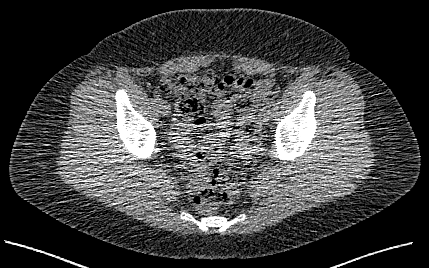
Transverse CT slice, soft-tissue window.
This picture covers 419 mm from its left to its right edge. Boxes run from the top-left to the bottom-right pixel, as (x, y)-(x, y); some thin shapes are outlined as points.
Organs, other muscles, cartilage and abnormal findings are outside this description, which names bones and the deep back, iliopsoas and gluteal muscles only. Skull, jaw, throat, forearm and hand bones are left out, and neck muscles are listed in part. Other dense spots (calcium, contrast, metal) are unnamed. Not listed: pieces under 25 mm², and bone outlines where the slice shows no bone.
Pelvis.
Left iliac bone and acetabulum: (275, 90)-(315, 160). The right iliac bone is at (115, 90)-(155, 157). Sacrum at (181, 212)-(244, 231). Left gluteus maximus at outline (361, 136) (368, 142) (371, 157) (365, 174) (348, 191) (301, 209) (277, 225) (252, 228) (250, 216) (262, 201) (293, 179) (331, 166) (345, 156). Right gluteus maximus: outline (67, 146) (113, 175) (132, 179) (154, 190) (174, 209) (181, 225) (175, 229) (161, 228) (71, 185) (64, 172). Left gluteus medius: (312, 79)-(362, 168). The right gluteus medius is at (67, 84)-(104, 161). Left gluteus minimus: (310, 87)-(331, 157). The right gluteus minimus is at (98, 82)-(124, 151). Left iliopsoas muscle at (270, 70)-(314, 118). The right iliopsoas muscle is at (118, 72)-(160, 121).